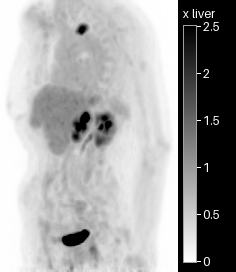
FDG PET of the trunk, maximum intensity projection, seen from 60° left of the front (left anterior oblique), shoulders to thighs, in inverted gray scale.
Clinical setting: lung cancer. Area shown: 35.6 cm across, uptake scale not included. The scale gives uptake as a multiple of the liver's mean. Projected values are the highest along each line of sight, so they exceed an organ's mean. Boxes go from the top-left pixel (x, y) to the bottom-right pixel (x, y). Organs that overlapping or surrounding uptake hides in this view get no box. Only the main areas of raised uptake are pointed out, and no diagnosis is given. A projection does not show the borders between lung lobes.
[{"structure": "heart", "location": "(48, 59) to (93, 100)", "uptake": "peak uptake 1.0 times the liver's mean"}, {"structure": "liver", "location": "(27, 82) to (94, 157)", "uptake": "projected value about 1.1 x the liver's mean"}, {"structure": "spleen", "location": "(102, 94) to (130, 127)", "uptake": "projected value about 0.7 x the liver's mean"}, {"structure": "right kidney", "location": "(66, 109) to (94, 147)", "uptake": "peak over 2.5 x liver, where the scale ends"}, {"structure": "left kidney", "location": "(84, 109) to (119, 150)", "uptake": "peak over 2.5 x liver, where the scale ends"}, {"structure": "urinary bladder", "location": "(59, 229) to (91, 247)", "uptake": "peak over 2.5 x liver, where the scale ends"}]
Focal uptake in the right lung field, in or next to the right upper lobe, at (76, 25) to (88, 34): peak over 2.5 x liver, where the scale ends.